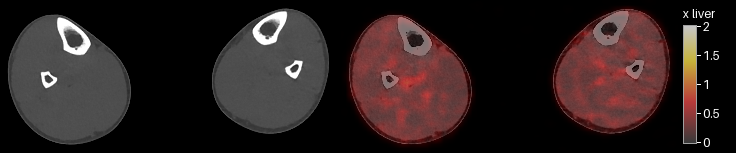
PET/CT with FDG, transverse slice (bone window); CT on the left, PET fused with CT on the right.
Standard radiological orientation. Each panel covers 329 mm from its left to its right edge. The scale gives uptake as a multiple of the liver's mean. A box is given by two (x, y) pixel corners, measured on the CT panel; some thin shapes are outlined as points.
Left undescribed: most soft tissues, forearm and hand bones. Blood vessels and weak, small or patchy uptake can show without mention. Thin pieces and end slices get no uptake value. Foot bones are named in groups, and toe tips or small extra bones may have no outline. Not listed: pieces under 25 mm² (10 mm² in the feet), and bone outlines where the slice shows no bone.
Lower legs.
| Structure | Location | Uptake |
|---|---|---|
| left fibula | (285, 60)-(303, 77) | - |
| right fibula | (41, 70)-(57, 88) | - |
| left tibia | (252, 10)-(287, 45) | mean uptake 0.1 times the liver's |
| right tibia | (57, 17)-(91, 56) | mean uptake 0.1 times the liver's |